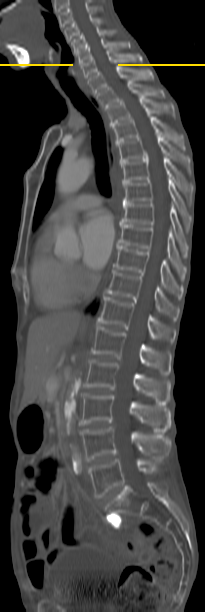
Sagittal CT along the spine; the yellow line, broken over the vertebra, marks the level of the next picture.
The line runs through the body of C7.
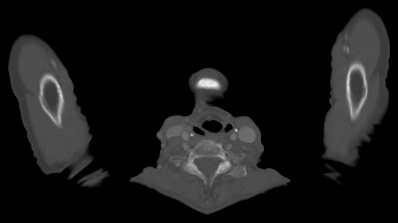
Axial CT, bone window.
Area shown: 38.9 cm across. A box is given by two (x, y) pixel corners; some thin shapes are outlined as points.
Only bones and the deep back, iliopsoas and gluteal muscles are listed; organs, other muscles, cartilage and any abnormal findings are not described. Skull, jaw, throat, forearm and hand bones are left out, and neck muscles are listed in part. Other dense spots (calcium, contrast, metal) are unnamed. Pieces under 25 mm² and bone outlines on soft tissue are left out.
| Structure | Location |
|---|---|
| C7 vertebra | outline (202, 142) (219, 143) (227, 157) (230, 154) (244, 156) (236, 162) (230, 158) (230, 167) (214, 176) (212, 182) (214, 172) (224, 160) (219, 156) (197, 156) (192, 162) (206, 177) (204, 182) (195, 173) (170, 161) (174, 156) (186, 157) (187, 160) (190, 149) |
| part of T1 | (230, 165)-(246, 178) |
| left humerus | (346, 60)-(367, 121) |
| right humerus | (38, 73)-(64, 127) |
| left deep back muscles (part) | (214, 182)-(235, 201) |
| right deep back muscles (part) | (179, 179)-(201, 199) |